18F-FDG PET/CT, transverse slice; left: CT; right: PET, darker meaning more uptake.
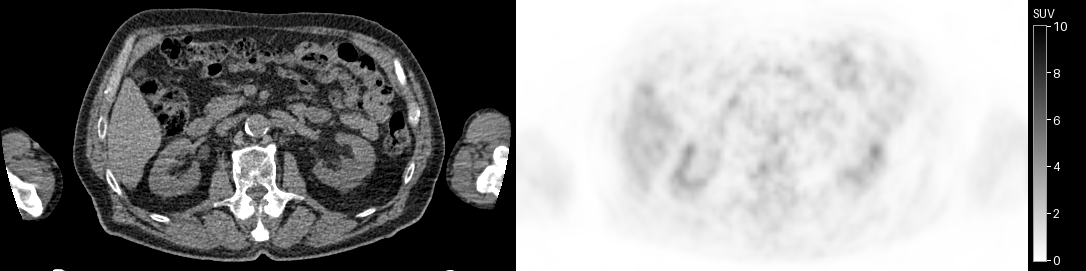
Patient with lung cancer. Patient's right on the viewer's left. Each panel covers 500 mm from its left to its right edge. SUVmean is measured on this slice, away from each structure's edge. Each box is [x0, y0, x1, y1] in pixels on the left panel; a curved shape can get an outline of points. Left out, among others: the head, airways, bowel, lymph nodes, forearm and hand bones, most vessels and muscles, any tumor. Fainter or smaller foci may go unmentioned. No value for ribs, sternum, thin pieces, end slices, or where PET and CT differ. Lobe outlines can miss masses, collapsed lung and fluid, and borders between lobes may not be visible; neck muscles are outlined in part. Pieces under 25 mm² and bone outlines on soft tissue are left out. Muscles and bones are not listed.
The slice passes through the abdomen.
| Structure | Location | Uptake |
|---|---|---|
| gallbladder | [137, 71, 143, 75] | - |
| left kidney | [314, 133, 374, 189] | mean SUV 2.2 |
| right kidney | [149, 139, 200, 195] | mean SUV 2.5 |
| liver | [107, 77, 160, 189] | mean SUV 2.1 |
| pancreas | [204, 94, 245, 119] | mean SUV 1.6 |
| aorta | [244, 114, 268, 135] | mean SUV 1.6 |
| IVC | [217, 117, 234, 132] | - |